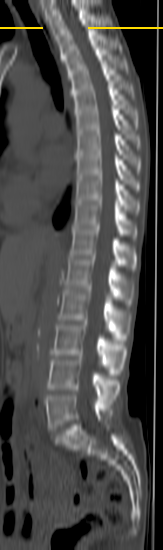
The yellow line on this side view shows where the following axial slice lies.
The slice is at T2.
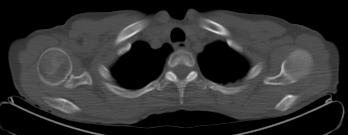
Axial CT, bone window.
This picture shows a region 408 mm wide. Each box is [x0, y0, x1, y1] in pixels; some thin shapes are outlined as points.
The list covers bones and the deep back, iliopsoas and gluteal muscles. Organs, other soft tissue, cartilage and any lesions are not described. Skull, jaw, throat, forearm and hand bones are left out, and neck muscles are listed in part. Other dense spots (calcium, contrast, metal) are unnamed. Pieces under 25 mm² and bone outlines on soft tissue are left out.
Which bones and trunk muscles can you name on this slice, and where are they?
T2 at [168, 50, 194, 67] and [170, 75, 196, 102]. Part of T3 at [157, 71, 175, 89] and [197, 80, 206, 89] and [187, 71, 195, 77]. Left rib 1 at [228, 40, 241, 50]. The left rib 2 is at [248, 65, 260, 78]. Left rib 3 at [208, 83, 243, 93]. The right rib 1 is at [118, 43, 129, 54]. Right rib 2 at [100, 65, 109, 78]. Right rib 3 at outline 155,81 157,81 156,87 132,97 120,95 106,85 107,83 132,92. The left clavicle is at [201, 19, 229, 36]. The right clavicle is at [115, 22, 144, 43]. Left humerus: [282, 48, 312, 80]. Right humerus: [37, 48, 71, 86]. Left scapula: [264, 65, 296, 86] and [276, 95, 298, 109]. The right scapula is at [62, 71, 91, 87] and [45, 97, 78, 112]. Left paraspinal muscles: [186, 84, 207, 101]. Right paraspinal muscles at [154, 85, 176, 101].